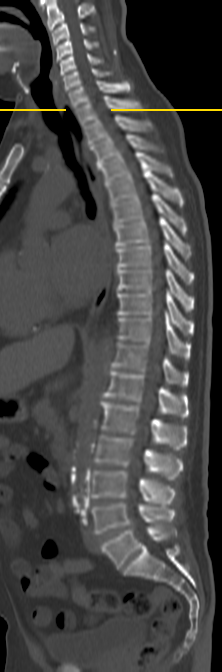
Sagittal CT along the spine; the yellow line, broken over the vertebra, marks the level of the next picture.
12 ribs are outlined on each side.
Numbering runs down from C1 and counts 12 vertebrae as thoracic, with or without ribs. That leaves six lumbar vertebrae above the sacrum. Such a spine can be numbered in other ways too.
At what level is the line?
The line crosses the T1 vertebral body.
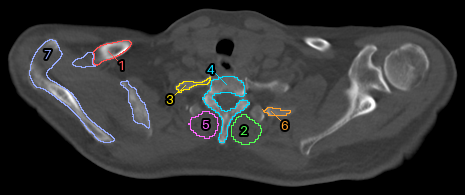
Axial CT, bone window.
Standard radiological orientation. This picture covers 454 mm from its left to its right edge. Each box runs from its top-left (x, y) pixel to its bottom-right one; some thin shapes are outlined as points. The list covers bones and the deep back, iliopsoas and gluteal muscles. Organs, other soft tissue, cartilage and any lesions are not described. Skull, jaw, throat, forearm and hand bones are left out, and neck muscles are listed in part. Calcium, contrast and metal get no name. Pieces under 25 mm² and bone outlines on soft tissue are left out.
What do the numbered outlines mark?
1: right clavicle
2: left paraspinal muscles
3: right rib 1
4: T1
5: right paraspinal muscles
6: left rib 2
7: right scapula
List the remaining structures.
Part of T2: (251, 105) to (263, 121) and (190, 105) to (200, 115)
Left rib 1: (248, 81) to (287, 92)
Left clavicle: (304, 37) to (330, 51)
Left humerus: (382, 43) to (428, 91)
Left scapula: outline (367, 44) (376, 47) (371, 61) (381, 67) (390, 93) (375, 91) (373, 96) (377, 107) (373, 111) (320, 139) (306, 154) (299, 144) (302, 132) (320, 132) (346, 111) (348, 100) (343, 90) (351, 85) (350, 69)